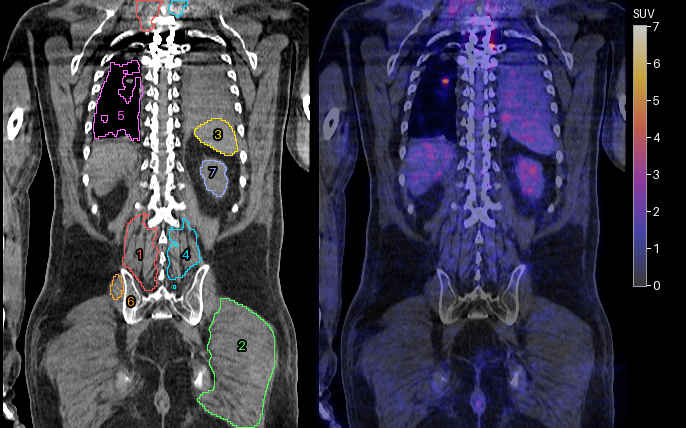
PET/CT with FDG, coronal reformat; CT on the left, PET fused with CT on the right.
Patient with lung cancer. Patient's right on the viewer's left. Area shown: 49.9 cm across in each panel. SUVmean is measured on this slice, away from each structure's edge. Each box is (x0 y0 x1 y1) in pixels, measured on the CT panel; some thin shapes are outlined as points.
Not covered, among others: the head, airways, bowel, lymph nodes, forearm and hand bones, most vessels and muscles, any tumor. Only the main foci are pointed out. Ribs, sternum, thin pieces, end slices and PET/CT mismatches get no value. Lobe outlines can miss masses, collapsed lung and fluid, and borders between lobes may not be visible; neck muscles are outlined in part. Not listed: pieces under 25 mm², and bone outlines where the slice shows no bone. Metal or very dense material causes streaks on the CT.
The plane lies in the back part of the trunk.
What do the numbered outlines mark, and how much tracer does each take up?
1: right deep back muscles, SUVmean 0.9 away from the focus
2: left gluteus maximus, SUVmean 0.4
3: spleen, SUVmean 1.8
4: left deep back muscles, SUVmean 0.8 away from the focus
5: right lower lobe, SUVmean 0.4
6: right gluteus medius, SUVmean 0.4
7: left kidney, SUVmean 2.4
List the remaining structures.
Liver: (90 145 135 194); SUVmean 1.7
Right upper lobe: (112 51 134 65)
Right gluteus maximus: (49 295 130 427); SUVmean 0.4
Left gluteus medius: (204 272 219 312); SUVmean 0.4
Left ilium: (186 265 209 324); SUVmean 0.3
Left ischium: (194 372 202 388)
Right ilium: (121 268 139 322); SUVmean 0.4
Right ischium: (124 377 128 380)
Sacrum: (131 285 191 322); SUVmean 0.0
Left humerus: (303 94 309 114)
Right humerus: (7 107 22 140); SUVmean 0.4
Left scapula: outline 221,15 223,22 227,24 230,28 232,28 235,33 242,39 245,50 248,53 255,54 256,63 254,68 251,67 250,65 250,60 243,48 243,45 240,39 232,31 230,31 229,29 227,29 226,27 222,25 220,18
Right scapula: outline 108,9 111,9 112,11 111,16 105,22 101,24 100,31 98,33 95,33 89,39 88,42 86,43 83,49 82,55 78,60 78,65 76,70 75,72 72,72 71,70 71,62 74,56 76,54 80,54 82,52 83,47 87,39 92,35 94,30 96,28 98,28 100,24 103,22 107,14
Vertebrae (parts of 12 levels): (154 64 158 68) and (154 71 157 83) and (168 73 170 83) and (154 90 157 98) and (168 90 170 98) and (152 103 157 115) and (168 105 171 114) and (149 118 157 136) and (168 118 171 130) and (151 135 157 149) and (166 135 172 149) and (149 154 157 170) and (168 154 173 170) and (166 175 174 192) and (149 176 157 200) and (147 195 184 224) and (135 203 141 209) and (147 220 151 226) and (174 220 178 226) and (158 231 167 241) and (159 252 165 264) and (158 270 164 279); SUVmean 1.2
Right ribs: (112 32 131 44) and (129 43 139 46) and (101 54 112 65) and (142 56 147 65) and (94 71 102 80) and (146 71 151 80) and (92 84 99 93) and (147 86 153 97) and (89 101 95 110) and (146 101 151 112) and (145 118 150 127) and (85 122 91 132) and (144 137 148 145) and (84 146 89 159) and (141 161 147 168) and (83 175 87 185) and (92 205 95 211)
Left ribs: outline 194,30 196,30 197,32 201,32 205,36 217,36 223,41 224,44 221,44 213,38 197,37 196,35 190,35 189,32 193,32 and (221 54 229 63) and (178 60 180 63) and (228 71 234 80) and (172 71 178 80) and (230 84 237 95) and (172 86 177 97) and (172 101 178 112) and (235 103 240 112) and (174 118 179 127) and (237 126 243 136) and (174 137 179 145) and (240 152 245 162) and (176 161 182 170) and (239 175 245 185) and (232 205 236 211)
A focus of increased uptake lies in the right lung field, in or next to the right lower lobe, at (126 77 131 85); peak SUV 5.0 in this picture. A focus of increased uptake lies in the chest, left of the midline, at (172 34 179 52); peak SUV 4.5 in this picture. There is a focus of increased uptake in the chest, left of the midline (peak SUV 3.3 in this picture), at (184 113 193 121). Focal uptake at the edge of the right deep back muscles, at (133 6 137 14): peak SUV 3.1 in this picture. There is a focus of increased uptake in the left deep back muscles (peak SUV 2.7 in this picture), at (171 2 173 5).